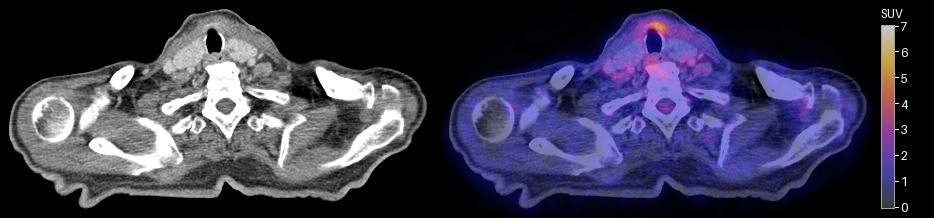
[18F]FDG PET/CT, transverse slice; left: CT; right: fused PET/CT.
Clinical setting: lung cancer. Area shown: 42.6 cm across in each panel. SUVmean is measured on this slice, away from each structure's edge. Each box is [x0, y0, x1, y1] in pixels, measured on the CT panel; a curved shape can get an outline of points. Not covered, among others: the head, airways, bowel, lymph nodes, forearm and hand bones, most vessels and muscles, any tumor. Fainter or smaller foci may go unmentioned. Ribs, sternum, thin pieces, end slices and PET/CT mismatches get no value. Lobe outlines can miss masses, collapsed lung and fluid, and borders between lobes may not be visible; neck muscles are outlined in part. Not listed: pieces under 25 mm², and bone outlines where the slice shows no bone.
Level of the thoracic inlet.
The left lobe of the thyroid is at [225, 38, 255, 61], mean SUV 1.5. Right lobe of the thyroid, [186, 38, 205, 64], mean SUV 1.8. Left paraspinal muscles, [233, 124, 258, 152], mean SUV 1.2. Right paraspinal muscles, [193, 124, 221, 154], mean SUV 1.0. The left clavicle is at [316, 66, 374, 107], mean SUV 1.3. Right clavicle, [110, 66, 133, 89], mean SUV 0.8. Right humerus [30, 95, 74, 143]: mean SUV 0.5. Left scapula, outline 386,85 398,93 401,130 386,143 354,161 323,165 341,156 354,139 377,120 379,109 372,105 374,95 and [280, 130, 289, 164], mean SUV 1.0. Right scapula outline 143,120 168,131 176,148 161,155 149,169 135,172 135,166 129,161 98,153 89,147 94,138 102,137 126,153 149,153 156,146 156,135 139,124 and [79, 89, 110, 133]: mean SUV 1.0. Vertebrae (parts of three levels), [207, 62, 238, 89] and [202, 87, 249, 141] and [249, 116, 261, 129] and [192, 118, 204, 132], mean SUV 1.7. Right ribs at [162, 93, 201, 114] and [174, 117, 191, 132]. The left ribs are at [250, 89, 288, 103] and [261, 115, 280, 126].
Focal uptake in the lower neck, near the midline, at [211, 22, 225, 32]: SUV up to 5.2 here.